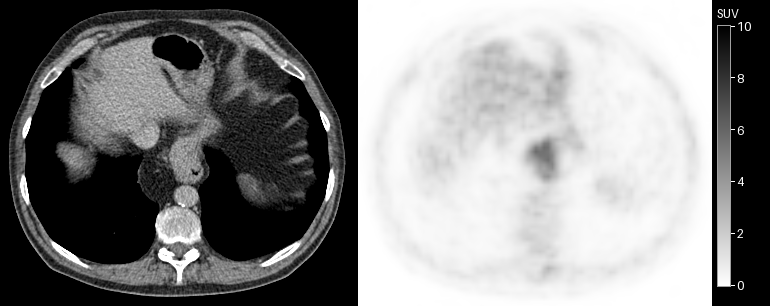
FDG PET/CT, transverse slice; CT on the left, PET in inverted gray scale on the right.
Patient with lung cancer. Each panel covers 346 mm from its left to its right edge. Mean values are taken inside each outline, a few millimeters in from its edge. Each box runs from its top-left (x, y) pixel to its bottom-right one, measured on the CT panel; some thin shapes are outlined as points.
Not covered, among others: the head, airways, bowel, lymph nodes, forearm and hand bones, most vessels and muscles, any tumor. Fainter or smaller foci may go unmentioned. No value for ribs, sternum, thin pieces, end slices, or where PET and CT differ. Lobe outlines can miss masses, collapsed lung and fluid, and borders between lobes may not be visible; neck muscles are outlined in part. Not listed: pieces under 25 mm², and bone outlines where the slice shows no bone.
Lower chest and upper abdomen.
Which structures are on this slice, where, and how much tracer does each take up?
On this slice:
- Liver: (78, 37) to (197, 143) and (55, 143) to (92, 176); mean SUV 2.0
- Lower lobe of the left lung: outline (292, 80) (302, 83) (325, 130) (328, 157) (325, 193) (300, 237) (259, 256) (232, 259) (212, 246) (201, 222) (200, 189) (210, 174) (206, 150) (219, 154) (233, 170) (237, 194) (250, 209) (261, 214) (293, 214) (303, 209) (309, 203) (309, 195) (320, 175) (317, 158) (312, 153) (312, 121) (301, 111) (301, 100) (292, 88); mean SUV 0.3
- Lower lobe of the right lung: (26, 97) to (157, 262) and (61, 72) to (69, 80); mean SUV 0.3
- Middle lobe of the right lung: (37, 77) to (69, 113)
- Spleen: (238, 174) to (260, 197)
- Stomach with its contents: (152, 32) to (219, 143); mean SUV 1.8; within 1 cm of its outline or inside it: SUV up to 5.7 here
- Aorta: (174, 186) to (199, 206); mean SUV 1.4
- IVC: (132, 126) to (159, 148); mean SUV 1.3
- Left paraspinal muscles: (186, 261) to (248, 282); mean SUV 1.1
- Right paraspinal muscles: (121, 261) to (174, 282); mean SUV 0.9
- Vertebrae (parts of two levels): (160, 234) to (188, 242) and (160, 247) to (173, 256) and (184, 249) to (196, 256) and (158, 254) to (197, 282)
- Right ribs: (41, 76) to (59, 86) and (23, 117) to (31, 136) and (20, 174) to (28, 202) and (50, 241) to (86, 266)
- Left ribs: (281, 60) to (303, 79) and (320, 110) to (328, 129) and (326, 169) to (334, 200) and (263, 243) to (300, 265)